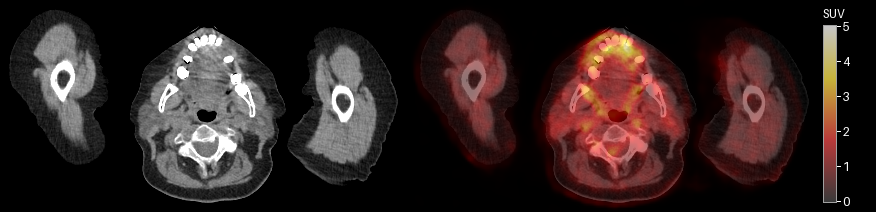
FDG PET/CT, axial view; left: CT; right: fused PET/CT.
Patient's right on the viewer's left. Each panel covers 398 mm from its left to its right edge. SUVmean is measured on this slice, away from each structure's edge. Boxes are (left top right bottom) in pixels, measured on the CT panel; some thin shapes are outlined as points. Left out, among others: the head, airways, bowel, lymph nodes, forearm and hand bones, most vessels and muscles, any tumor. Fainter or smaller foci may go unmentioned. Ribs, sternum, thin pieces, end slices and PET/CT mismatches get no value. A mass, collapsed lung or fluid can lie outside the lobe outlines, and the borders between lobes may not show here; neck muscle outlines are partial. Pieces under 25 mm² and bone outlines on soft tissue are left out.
Level of the upper cervical spine.
[{"structure": "left humerus", "location": "(332 84 353 121)", "uptake": "mean SUV 0.7"}, {"structure": "right humerus", "location": "(51 59 74 100)", "uptake": "mean SUV 0.5"}, {"structure": "cervical vertebra", "location": "(192 125 217 140) and (226 128 233 136) and (175 134 181 142) and outline 220,137 233,144 234,149 225,151 214,164 206,163 205,174 195,160 182,153 184,146 189,143 200,156 209,158 217,151", "uptake": "mean SUV 1.2"}]